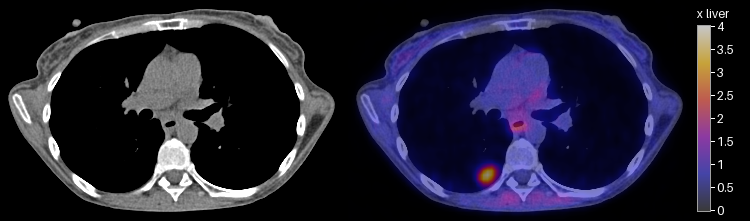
[18F]FDG PET/CT, axial slice; CT on the left, PET fused with CT on the right.
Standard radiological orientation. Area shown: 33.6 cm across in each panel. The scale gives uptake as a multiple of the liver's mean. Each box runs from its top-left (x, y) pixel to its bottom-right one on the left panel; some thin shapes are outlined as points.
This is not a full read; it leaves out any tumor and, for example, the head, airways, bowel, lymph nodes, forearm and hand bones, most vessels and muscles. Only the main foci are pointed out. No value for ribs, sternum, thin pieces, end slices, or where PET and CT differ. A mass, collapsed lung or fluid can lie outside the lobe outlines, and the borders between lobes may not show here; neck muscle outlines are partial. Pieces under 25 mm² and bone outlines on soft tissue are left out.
Chest.
| Structure | Location | Uptake |
|---|---|---|
| left lower lobe | (191, 122) to (294, 189) | mean uptake 0.3 times the liver's |
| right lower lobe | (75, 119) to (164, 191) | mean uptake 0.3 times the liver's |
| left upper lobe | (168, 25) to (299, 126) | mean uptake 0.2 times the liver's |
| right upper lobe | (49, 32) to (170, 171) | mean uptake 0.3 times the liver's |
| aorta | (145, 59) to (173, 88) and (177, 121) to (197, 143) | mean uptake 0.9 times the liver's |
| pulmonary artery | outline (181, 53) (191, 53) (199, 62) (200, 76) (195, 86) (177, 94) (163, 107) (134, 109) (133, 102) (164, 91) (174, 82) (175, 61) and (212, 116) to (224, 127) | mean uptake 0.8 times the liver's |
| left deep back muscles | (180, 190) to (214, 208) | mean uptake 1.2 times the liver's |
| right deep back muscles | (141, 190) to (171, 208) | overlapped by the focus |
| right scapula | (13, 95) to (29, 121) | - |
| sternum | (154, 18) to (185, 29) | - |
| vertebrae (parts of two levels) | (158, 139) to (188, 172) and (180, 175) to (190, 185) and (158, 178) to (168, 185) and (161, 186) to (184, 200) | - |
| right ribs | (88, 32) to (116, 44) and (48, 73) to (59, 91) and (43, 105) to (50, 121) and (49, 138) to (59, 160) and (137, 168) to (159, 192) and (74, 175) to (99, 197) | - |
| left ribs | (271, 45) to (288, 66) and (295, 84) to (304, 100) and (297, 116) to (304, 135) and (278, 150) to (294, 175) and outline (191, 166) (201, 178) (214, 186) (229, 190) (254, 189) (254, 191) (247, 195) (212, 195) (190, 175) | - |
Focal uptake in the right lung field, in or next to the right lower lobe, at (129, 164) to (150, 186): peak uptake 3.8 times the liver's mean. A focus of increased uptake lies in the chest, near the midline, next to the right lower lobe and the aorta, at (162, 115) to (177, 132); peak uptake 2.1 times the liver's mean. There is a focus of increased uptake in the right deep back muscles (peak uptake 1.6 times the liver's mean), at (154, 193) to (169, 203).